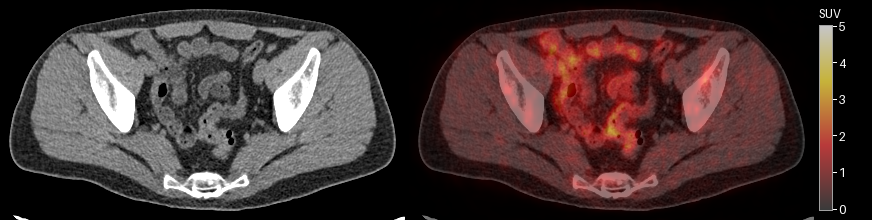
[18F]FDG PET/CT, transverse slice; CT on the left, PET fused with CT on the right.
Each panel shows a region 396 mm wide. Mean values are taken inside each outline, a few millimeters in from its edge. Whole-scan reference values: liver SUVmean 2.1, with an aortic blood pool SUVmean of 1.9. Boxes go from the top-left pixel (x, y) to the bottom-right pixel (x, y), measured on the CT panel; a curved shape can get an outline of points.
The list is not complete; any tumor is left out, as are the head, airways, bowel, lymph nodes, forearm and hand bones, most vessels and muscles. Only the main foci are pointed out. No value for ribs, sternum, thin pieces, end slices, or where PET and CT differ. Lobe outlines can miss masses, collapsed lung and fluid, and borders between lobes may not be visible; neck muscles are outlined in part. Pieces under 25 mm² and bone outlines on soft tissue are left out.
Pelvic level.
Left external iliac artery: (257, 58) to (267, 65). Right external iliac artery: (138, 55) to (147, 63). Left external iliac vein at (252, 64) to (262, 82). Right external iliac vein at (143, 61) to (154, 74). Left gluteus maximus outline (357, 132) (364, 132) (367, 140) (356, 156) (308, 168) (262, 190) (252, 187) (252, 180) (263, 169) (294, 149) (335, 135): SUVmean 0.5. Right gluteus maximus, outline (38, 126) (125, 152) (151, 169) (159, 177) (162, 188) (151, 190) (120, 171) (49, 153) (41, 145), SUVmean 0.5. The left gluteus medius is at (300, 52) to (371, 140), SUVmean 0.6. Right gluteus medius, (35, 57) to (88, 133), SUVmean 0.6. The left gluteus minimus is at (305, 52) to (336, 119), SUVmean 0.6. Right gluteus minimus outline (71, 52) (82, 60) (88, 87) (108, 123) (89, 114) (75, 93) (68, 70): SUVmean 0.6. Left iliopsoas, (261, 35) to (322, 87), SUVmean 0.7. Right iliopsoas, (81, 38) to (142, 90), SUVmean 0.8. Left ilium (275, 48) to (320, 132): SUVmean 1.1. Right ilium, (87, 50) to (134, 132), SUVmean 0.8. Sacrum (164, 172) to (248, 198): SUVmean 0.9.